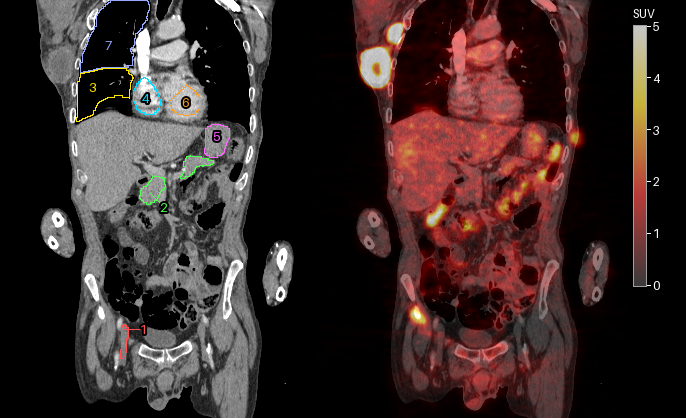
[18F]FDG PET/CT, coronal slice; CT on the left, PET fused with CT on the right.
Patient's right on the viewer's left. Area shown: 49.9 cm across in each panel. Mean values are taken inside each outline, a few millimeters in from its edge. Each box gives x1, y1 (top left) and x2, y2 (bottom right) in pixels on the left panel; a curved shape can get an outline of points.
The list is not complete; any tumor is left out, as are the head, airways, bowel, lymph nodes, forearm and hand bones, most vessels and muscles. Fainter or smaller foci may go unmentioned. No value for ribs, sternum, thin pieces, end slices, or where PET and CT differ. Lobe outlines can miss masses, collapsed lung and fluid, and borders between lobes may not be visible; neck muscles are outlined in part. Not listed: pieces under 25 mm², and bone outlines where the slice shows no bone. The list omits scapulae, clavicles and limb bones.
The plane lies in the middle of the trunk.
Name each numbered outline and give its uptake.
1: right iliac or femoral vein
2: pancreas, SUVmean 1.3, below the liver
3: right middle lobe, SUVmean 0.5, well below the liver
4: right atrium, SUVmean 1.1, below the liver
5: stomach, SUVmean 1.9, above the liver
6: left ventricle, SUVmean 1.2, below the liver
7: right upper lobe, SUVmean 0.4, well below the liver
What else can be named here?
Liver: x1=77 y1=111 x2=201 y2=210; SUVmean 1.6
Left lower lobe: x1=209 y1=91 x2=248 y2=130; SUVmean 0.2, well below the liver
Right lower lobe: x1=94 y1=96 x2=131 y2=114
Left upper lobe: x1=182 y1=0 x2=248 y2=114; SUVmean 0.3, well below the liver
Myocardium: outline 188,81 198,83 203,87 207,100 206,109 199,119 179,121 167,114 165,108 167,102 170,109 177,115 195,115 200,109 200,96 188,85; SUVmean 1.1, below the liver
Left atrium: x1=157 y1=72 x2=185 y2=100; SUVmean 1.3, below the liver
Aorta: x1=157 y1=19 x2=184 y2=39; SUVmean 1.4, similar to the liver
Left iliac or femoral artery: x1=207 y1=342 x2=212 y2=354 and x1=202 y1=315 x2=208 y2=326
Right iliac or femoral artery: x1=116 y1=318 x2=121 y2=329 and x1=115 y1=351 x2=118 y2=360
Left iliac or femoral vein: x1=197 y1=321 x2=206 y2=354; SUVmean 0.0, well below the liver
Portal and splenic vein: outline 136,155 140,155 140,159 144,162 164,171 165,177 149,174 142,162 136,162 133,159 and x1=171 y1=171 x2=181 y2=179; SUVmean 1.3, below the liver
Pulmonary artery: x1=150 y1=39 x2=185 y2=62; SUVmean 1.8, similar to the liver
Left gluteus medius: x1=236 y1=293 x2=245 y2=309
Left gluteus minimus: x1=232 y1=280 x2=240 y2=294 and x1=235 y1=304 x2=239 y2=311
Left iliopsoas: x1=211 y1=297 x2=231 y2=350; SUVmean 0.1
Right iliopsoas: x1=97 y1=301 x2=114 y2=354; SUVmean 0.9
Left hip bone: outline 235,260 242,263 242,266 231,283 231,290 229,291 229,306 231,309 225,318 223,316 225,282 230,263 and x1=166 y1=340 x2=191 y2=361; SUVmean 1.0
Right hip bone: x1=139 y1=344 x2=163 y2=362 and x1=84 y1=274 x2=97 y2=299 and x1=98 y1=308 x2=102 y2=317; SUVmean 1.1 away from the focus
Right ribs: x1=103 y1=0 x2=109 y2=2 and x1=88 y1=8 x2=96 y2=20 and x1=80 y1=34 x2=88 y2=48 and x1=75 y1=58 x2=79 y2=68 and x1=72 y1=83 x2=76 y2=95 and x1=70 y1=108 x2=75 y2=122 and x1=72 y1=141 x2=76 y2=155 and x1=77 y1=170 x2=81 y2=179
Left ribs: x1=216 y1=0 x2=228 y2=9 and x1=233 y1=19 x2=240 y2=30 and x1=243 y1=41 x2=248 y2=52 and x1=247 y1=64 x2=252 y2=75 and x1=249 y1=87 x2=253 y2=100 and x1=249 y1=115 x2=254 y2=131 and x1=246 y1=146 x2=251 y2=162 and x1=240 y1=173 x2=246 y2=187
An area of increased uptake lies in the chest, right of the midline, covering x1=43 y1=46 x2=75 y2=87; peak above SUV 5, the top of the scale. There is a focus of increased uptake in the chest, right of the midline, next to a right rib (peak above SUV 5, the top of the scale), at x1=71 y1=22 x2=87 y2=43. There is a focus of increased uptake at the edge of the right hip bone (peak SUV 4.9 in this picture), at x1=95 y1=311 x2=104 y2=318.
There is also increased uptake at x1=112 y1=208 x2=126 y2=224 and x1=224 y1=172 x2=228 y2=175 (highest among them: peak above SUV 5, the top of the scale), outside the named organs.